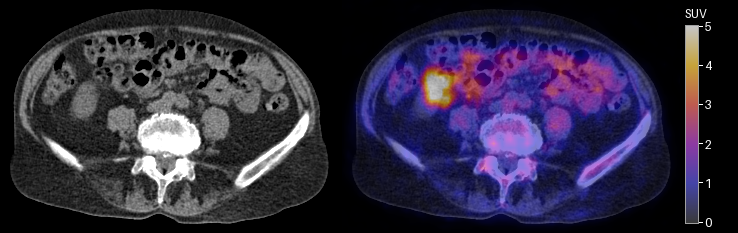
18F-FDG PET/CT, axial slice; CT on the left, PET fused with CT on the right.
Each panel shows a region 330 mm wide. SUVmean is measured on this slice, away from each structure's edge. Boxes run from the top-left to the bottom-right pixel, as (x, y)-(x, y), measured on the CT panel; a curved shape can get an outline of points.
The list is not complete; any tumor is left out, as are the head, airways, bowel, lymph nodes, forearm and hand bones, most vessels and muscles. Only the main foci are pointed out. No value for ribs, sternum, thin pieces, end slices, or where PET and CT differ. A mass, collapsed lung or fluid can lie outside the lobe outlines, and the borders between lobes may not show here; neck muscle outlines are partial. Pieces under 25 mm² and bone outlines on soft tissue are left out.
Level of the iliac crests.
| Structure | Location | Uptake |
|---|---|---|
| right kidney | (72, 87)-(95, 116) | - |
| left common iliac artery | (176, 95)-(190, 108) | - |
| right common iliac artery | (163, 92)-(175, 103) | - |
| left deep back muscles | (169, 183)-(224, 214) | SUVmean 0.7 |
| right deep back muscles | (91, 172)-(155, 210) | SUVmean 0.6 |
| left psoas | (202, 107)-(227, 140) | SUVmean 1.8 |
| right psoas | (108, 106)-(135, 137) | SUVmean 1.3 |
| left ilium | outline (306, 111) (309, 114) (306, 132) (256, 179) (238, 188) (235, 180) (241, 169) (279, 145) | SUVmean 1.4 |
| right ilium | outline (45, 136) (76, 157) (82, 165) (82, 170) (78, 170) (61, 159) (49, 147) | - |
| vertebrae (parts of two levels) | (138, 114)-(199, 153) and (132, 156)-(154, 173) and (175, 157)-(196, 179) and (115, 159)-(125, 161) and outline (151, 165) (154, 165) (161, 176) (166, 176) (177, 166) (186, 172) (185, 176) (177, 181) (170, 181) (165, 186) (160, 202) (157, 182) (143, 171) (144, 166) | SUVmean 1.4 |
On PET there is increased uptake at (83, 72)-(108, 102), in or next to the right kidney (peak above SUV 5, the top of the scale).